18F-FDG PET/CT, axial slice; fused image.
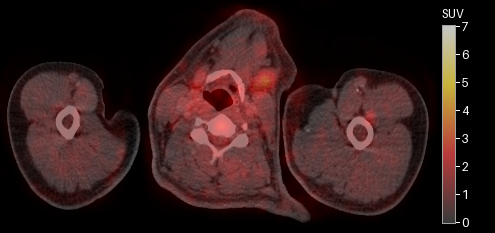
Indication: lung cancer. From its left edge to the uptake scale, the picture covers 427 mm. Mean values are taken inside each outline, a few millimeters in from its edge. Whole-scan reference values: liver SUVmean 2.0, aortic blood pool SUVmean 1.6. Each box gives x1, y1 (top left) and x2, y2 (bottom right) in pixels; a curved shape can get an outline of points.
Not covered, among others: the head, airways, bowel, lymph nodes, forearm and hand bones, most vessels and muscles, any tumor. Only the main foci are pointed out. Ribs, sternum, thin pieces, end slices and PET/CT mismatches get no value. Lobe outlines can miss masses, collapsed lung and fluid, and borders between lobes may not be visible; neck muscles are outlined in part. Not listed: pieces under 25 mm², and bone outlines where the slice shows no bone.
The slice passes through the middle of the neck.
Structures:
- Left humerus: x1=347 y1=117 x2=372 y2=149; SUVmean 1.0
- Right humerus: x1=56 y1=106 x2=78 y2=139; SUVmean 0.9
- Cervical vertebrae (parts of two levels): x1=195 y1=114 x2=234 y2=135 and x1=192 y1=130 x2=205 y2=133 and outline 192,133 205,134 209,144 216,151 228,147 238,136 246,137 248,142 245,146 233,144 212,161 212,148 205,141 196,141; SUVmean 2.2
There is a focus of increased uptake in the middle of the neck, far left of the midline (peak SUV 3.3 in this picture), at x1=260 y1=75 x2=271 y2=87.